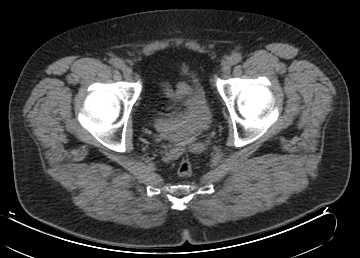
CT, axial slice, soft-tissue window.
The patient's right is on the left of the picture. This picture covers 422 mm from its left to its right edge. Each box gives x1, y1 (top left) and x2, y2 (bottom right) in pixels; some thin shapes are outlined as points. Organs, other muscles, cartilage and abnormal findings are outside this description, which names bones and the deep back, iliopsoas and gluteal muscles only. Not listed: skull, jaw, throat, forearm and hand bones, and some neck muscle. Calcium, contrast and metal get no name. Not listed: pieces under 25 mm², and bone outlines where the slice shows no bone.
Pelvic level.
The left iliac bone and acetabulum are at x1=217 y1=79 x2=277 y2=146. The right iliac bone and acetabulum are at x1=81 y1=82 x2=140 y2=151. Sacrum: outline 179,185 197,189 211,185 213,190 209,193 195,193 182,203 184,207 181,209 172,207 173,203 161,191 151,195 147,192 148,187 162,189. Left femur at x1=238 y1=86 x2=274 y2=120. Right femur at x1=82 y1=91 x2=119 y2=125. Left gluteus maximus: x1=204 y1=151 x2=315 y2=221. Right gluteus maximus: x1=52 y1=161 x2=154 y2=226. Left gluteus medius: x1=283 y1=85 x2=328 y2=151. Right gluteus medius at x1=28 y1=100 x2=73 y2=161. Left gluteus minimus: x1=271 y1=76 x2=298 y2=136. The right gluteus minimus is at outline 65,104 78,123 91,135 93,143 83,142 69,131 61,115. Left iliopsoas muscle at x1=235 y1=51 x2=278 y2=77. The right iliopsoas muscle is at x1=71 y1=58 x2=116 y2=81.